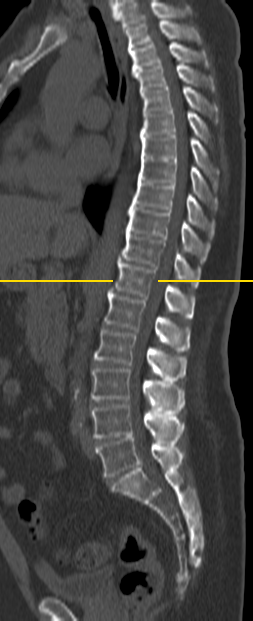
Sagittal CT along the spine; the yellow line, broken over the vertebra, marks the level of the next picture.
The line runs through the body of T12.
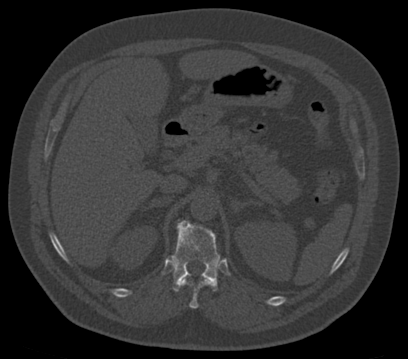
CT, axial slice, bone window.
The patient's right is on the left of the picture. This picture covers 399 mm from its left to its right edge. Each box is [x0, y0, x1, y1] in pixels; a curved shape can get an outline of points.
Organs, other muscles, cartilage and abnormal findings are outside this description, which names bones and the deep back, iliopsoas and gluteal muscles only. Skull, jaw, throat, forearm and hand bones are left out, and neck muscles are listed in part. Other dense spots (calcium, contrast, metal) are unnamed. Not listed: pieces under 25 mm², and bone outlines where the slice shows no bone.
Part of T11 at [190, 290, 198, 308] and [199, 280, 210, 286] and [179, 280, 186, 285]. The T12 vertebra is at [173, 221, 219, 291]. Left 9th rib: [356, 161, 364, 177]. Left 10th rib: [331, 247, 349, 272]. Left 11th rib: [267, 296, 286, 305]. Left 12th rib at [219, 258, 227, 272]. Right 9th rib at [45, 119, 58, 157]. Right 10th rib: [50, 232, 67, 262]. Right 11th rib: [111, 289, 130, 295]. Right 12th rib at [163, 258, 172, 272]. Left deep back muscles: [202, 284, 267, 328]. Right deep back muscles: [117, 281, 186, 322].